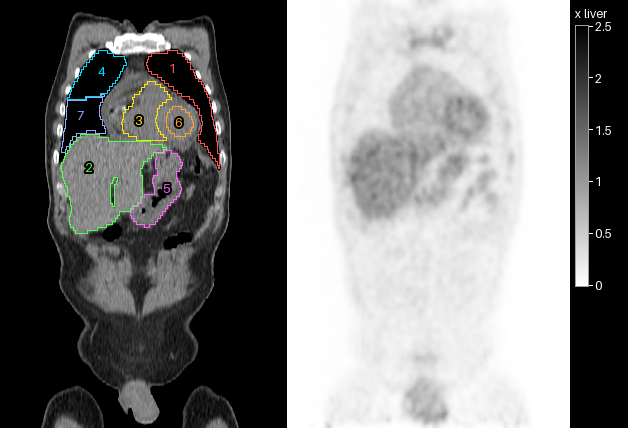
18F-FDG PET/CT, coronal reformat; CT on the left, PET in inverted gray scale on the right.
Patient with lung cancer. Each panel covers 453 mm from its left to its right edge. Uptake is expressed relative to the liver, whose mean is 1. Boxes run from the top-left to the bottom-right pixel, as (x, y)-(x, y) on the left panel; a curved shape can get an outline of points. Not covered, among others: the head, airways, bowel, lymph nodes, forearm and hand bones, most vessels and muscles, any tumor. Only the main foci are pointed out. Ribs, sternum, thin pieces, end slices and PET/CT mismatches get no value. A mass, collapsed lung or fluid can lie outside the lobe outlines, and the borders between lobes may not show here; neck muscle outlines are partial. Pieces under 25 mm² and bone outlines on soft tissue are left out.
The plane lies in the front part of the trunk.
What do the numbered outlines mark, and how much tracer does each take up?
1: left upper lobe, mean uptake 0.3 times the liver's
2: liver, here 0.9 times the whole liver's mean
3: right ventricle, mean uptake 0.7 times the liver's
4: right upper lobe, mean uptake 0.2 times the liver's
5: stomach, mean uptake 0.5 times the liver's
6: left ventricle, mean uptake 0.8 times the liver's
7: right middle lobe, mean uptake 0.3 times the liver's
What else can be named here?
Myocardium: outline (167, 100) (182, 100) (188, 106) (192, 106) (196, 112) (198, 127) (193, 136) (190, 137) (190, 140) (184, 140) (183, 143) (180, 143) (179, 140) (167, 140) (167, 137) (159, 130) (156, 121) (158, 109); mean uptake 1.0 times the liver's
Right atrium: (100, 87)-(122, 127); mean uptake 0.8 times the liver's
Sternum: (118, 34)-(160, 52)
Right ribs: (89, 50)-(94, 58) and (76, 69)-(78, 77) and (66, 87)-(69, 93) and (60, 103)-(64, 115) and (57, 125)-(61, 136) and (54, 150)-(58, 165)
Left ribs: (185, 53)-(190, 58) and (196, 72)-(199, 77) and (206, 87)-(210, 93) and (212, 103)-(215, 111) and (216, 122)-(220, 133) and (220, 150)-(224, 165)